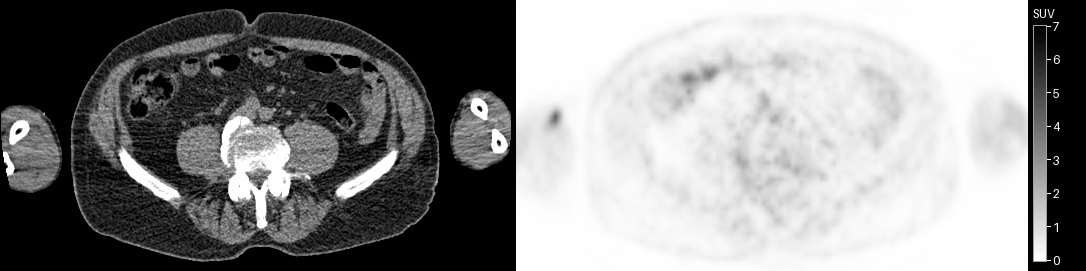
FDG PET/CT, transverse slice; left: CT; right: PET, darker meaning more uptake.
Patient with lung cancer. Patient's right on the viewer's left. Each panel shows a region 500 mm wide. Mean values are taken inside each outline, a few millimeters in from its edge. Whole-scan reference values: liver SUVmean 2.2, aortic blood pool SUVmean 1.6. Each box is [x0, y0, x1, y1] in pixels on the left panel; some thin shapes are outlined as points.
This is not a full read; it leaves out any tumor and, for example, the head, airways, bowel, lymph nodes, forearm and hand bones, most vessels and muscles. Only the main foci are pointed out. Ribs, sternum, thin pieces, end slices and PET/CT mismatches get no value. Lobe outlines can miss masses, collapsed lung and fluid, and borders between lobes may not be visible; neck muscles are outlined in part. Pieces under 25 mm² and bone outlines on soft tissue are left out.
Lower abdomen, at the iliac crests.
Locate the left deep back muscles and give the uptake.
At [269, 197, 327, 239]; SUVmean about 0.7.
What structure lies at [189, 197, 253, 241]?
Right deep back muscles, SUVmean about 0.7.
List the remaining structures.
Vertebrae (parts of two levels): outline 237,117 240,119 245,117 248,121 240,121 228,134 227,155 225,156 227,161 224,161 221,156 224,128 226,123 and outline 278,142 285,142 288,146 287,159 280,167 286,173 303,173 310,178 292,178 288,192 283,195 279,182 274,179 269,182 271,169 244,170 248,182 240,182 236,198 231,198 229,179 238,170 235,159 242,159 248,151 259,154 263,150 273,150 and [238, 182, 248, 196] and [271, 182, 279, 195] and [252, 182, 267, 227]; SUVmean about 1.3
Left ilium: outline 392,148 397,150 396,158 387,172 347,198 335,195 343,183 373,168; SUVmean about 0.8
Left psoas: [288, 122, 334, 172]; SUVmean about 0.7
Right common iliac vein: [235, 108, 247, 115]
Right psoas: [178, 126, 220, 175]; SUVmean about 0.7
Right common iliac artery: [243, 96, 259, 110]
Right ilium: outline 121,146 144,171 176,190 179,198 167,201 129,175 118,155; SUVmean about 0.7
Left common iliac vein: [246, 111, 251, 115]
Left common iliac artery: [260, 108, 273, 119]